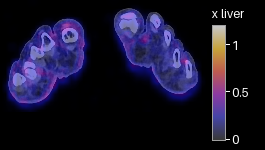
[18F]FDG PET/CT, axial slice; fused image.
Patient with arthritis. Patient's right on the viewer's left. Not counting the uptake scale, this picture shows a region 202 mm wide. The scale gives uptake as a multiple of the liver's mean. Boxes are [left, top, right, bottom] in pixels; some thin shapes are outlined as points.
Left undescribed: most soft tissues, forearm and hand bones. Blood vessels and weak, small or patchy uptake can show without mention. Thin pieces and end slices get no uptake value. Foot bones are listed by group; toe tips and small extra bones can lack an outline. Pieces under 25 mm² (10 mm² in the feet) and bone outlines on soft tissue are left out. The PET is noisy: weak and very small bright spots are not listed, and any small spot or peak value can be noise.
The slice passes through the ankles or feet.
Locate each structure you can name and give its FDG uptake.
Right metatarsal and toe bones outline 42,31 46,31 52,39 52,46 44,51 35,64 34,78 25,76 21,86 16,87 13,77 16,73 24,75 25,62 32,60 32,45 40,47 42,44 and [61, 27, 77, 43]: mean uptake 0.2 times the liver's. The left toe bones are at [121, 11, 138, 30] and [173, 47, 180, 66] and [151, 13, 160, 26] and [164, 27, 170, 43] and [185, 59, 190, 76].